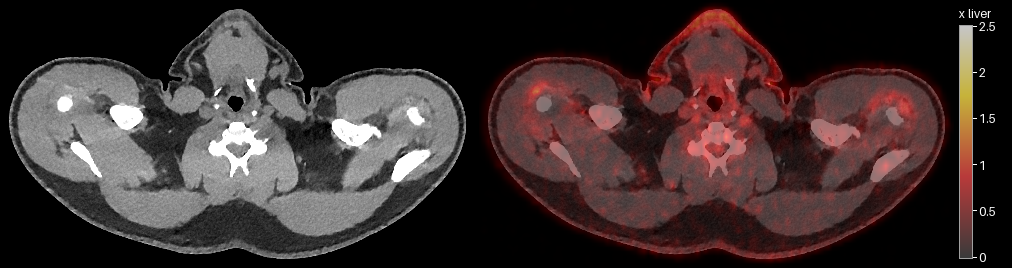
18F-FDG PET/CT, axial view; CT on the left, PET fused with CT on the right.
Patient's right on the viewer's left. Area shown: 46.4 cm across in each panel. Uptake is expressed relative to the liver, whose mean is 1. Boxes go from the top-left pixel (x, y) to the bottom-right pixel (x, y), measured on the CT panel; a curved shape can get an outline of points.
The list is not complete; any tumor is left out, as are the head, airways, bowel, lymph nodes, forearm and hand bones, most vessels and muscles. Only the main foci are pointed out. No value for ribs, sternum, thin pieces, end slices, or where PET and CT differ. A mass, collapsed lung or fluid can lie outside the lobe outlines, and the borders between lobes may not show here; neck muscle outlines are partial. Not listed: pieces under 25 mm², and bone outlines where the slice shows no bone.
Middle of the neck.
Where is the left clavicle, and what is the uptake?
At (329, 117) to (378, 145); mean uptake 0.5 times the liver's.
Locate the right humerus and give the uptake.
At (51, 88) to (80, 120); mean uptake 0.1 times the liver's.
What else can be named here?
Right deep back muscles (part): (209, 170) to (221, 185)
Right clavicle: (111, 105) to (145, 128); mean uptake 0.4 times the liver's
Left humerus: (399, 95) to (429, 133)
Left deep back muscles (part): (249, 159) to (267, 186); mean uptake 0.4 times the liver's
Right scapula: outline (74, 143) (80, 143) (88, 149) (97, 170) (102, 175) (102, 179) (82, 157) (72, 150) (72, 144)
Cervical vertebrae (parts of two levels): (232, 123) to (242, 128) and outline (246, 128) (252, 132) (260, 129) (260, 133) (254, 135) (257, 140) (268, 138) (263, 143) (266, 151) (252, 154) (244, 165) (243, 158) (252, 144) (227, 143) (223, 148) (234, 158) (234, 173) (230, 177) (232, 167) (229, 160) (209, 153) (209, 140) (220, 141) (220, 134) (226, 129) (237, 134); mean uptake 0.7 times the liver's
Left scapula: (390, 155) to (423, 182); mean uptake 0.5 times the liver's